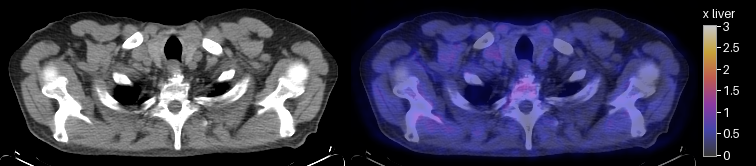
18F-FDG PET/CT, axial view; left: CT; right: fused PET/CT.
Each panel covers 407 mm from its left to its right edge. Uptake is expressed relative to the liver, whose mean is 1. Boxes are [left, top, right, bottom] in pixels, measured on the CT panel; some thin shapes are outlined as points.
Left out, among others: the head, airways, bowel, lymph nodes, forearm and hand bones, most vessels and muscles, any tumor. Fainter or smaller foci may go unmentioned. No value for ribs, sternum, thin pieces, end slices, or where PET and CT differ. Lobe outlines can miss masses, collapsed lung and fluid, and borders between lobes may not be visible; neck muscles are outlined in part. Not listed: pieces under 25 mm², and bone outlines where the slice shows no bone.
Level of the thoracic inlet.
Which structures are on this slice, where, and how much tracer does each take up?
| Structure | Location | Uptake |
|---|---|---|
| right upper lobe | [117, 88, 136, 102] | - |
| left thyroid lobe | [185, 44, 195, 62] | - |
| right thyroid lobe | [149, 41, 163, 66] | - |
| left deep back muscles | [183, 117, 205, 143] | mean uptake 0.5 times the liver's |
| right deep back muscles | [145, 119, 171, 142] | mean uptake 0.5 times the liver's |
| left clavicle | [203, 39, 221, 54] | - |
| right clavicle | [123, 33, 142, 48] | - |
| left humerus | [283, 63, 308, 87] | - |
| right humerus | [42, 67, 64, 83] | - |
| left scapula | outline 281,77 304,88 297,96 284,101 283,105 293,120 293,132 283,136 280,133 278,114 273,109 262,111 263,106 258,103 277,87 | mean uptake 0.5 times the liver's |
| right scapula | [42, 78, 85, 141] | mean uptake 0.6 times the liver's |
| vertebrae (parts of two levels) | [160, 78, 187, 99] and outline 182,98 196,104 198,109 183,122 179,131 179,148 175,148 173,127 164,118 157,115 147,116 146,113 161,99 167,99 167,110 176,115 182,108 179,99 | mean uptake 0.8 times the liver's |
| right ribs | [114, 73, 131, 85] and [101, 93, 119, 109] and [144, 98, 155, 109] | - |
| left ribs | [218, 70, 233, 81] and outline 239,84 245,84 244,90 232,101 202,104 196,100 219,97 | - |